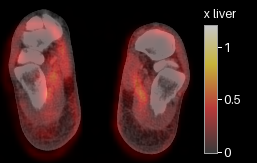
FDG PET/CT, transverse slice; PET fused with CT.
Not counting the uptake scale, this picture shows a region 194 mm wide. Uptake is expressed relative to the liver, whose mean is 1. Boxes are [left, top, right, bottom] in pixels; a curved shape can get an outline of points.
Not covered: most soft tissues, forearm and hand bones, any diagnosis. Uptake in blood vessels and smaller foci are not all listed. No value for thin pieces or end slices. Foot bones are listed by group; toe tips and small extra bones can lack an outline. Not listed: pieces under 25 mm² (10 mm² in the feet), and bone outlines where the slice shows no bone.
Ankle or foot level.
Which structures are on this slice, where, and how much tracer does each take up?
Left tarsal bones [134, 29, 183, 116]: mean uptake 0.1 times the liver's. Right tarsal bones [15, 13, 62, 110]: mean uptake 0.1 times the liver's.